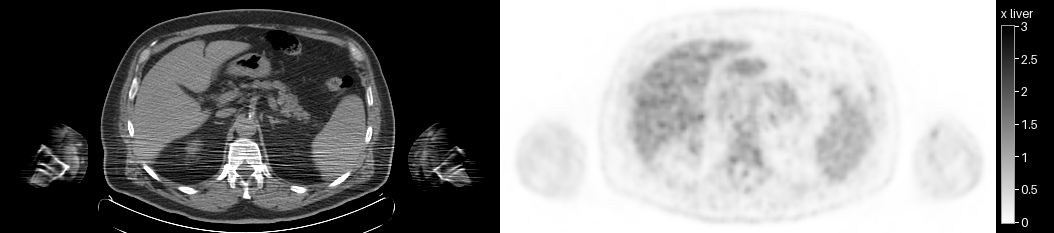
18F-FDG PET/CT, transverse slice; left: CT; right: PET, darker meaning more uptake.
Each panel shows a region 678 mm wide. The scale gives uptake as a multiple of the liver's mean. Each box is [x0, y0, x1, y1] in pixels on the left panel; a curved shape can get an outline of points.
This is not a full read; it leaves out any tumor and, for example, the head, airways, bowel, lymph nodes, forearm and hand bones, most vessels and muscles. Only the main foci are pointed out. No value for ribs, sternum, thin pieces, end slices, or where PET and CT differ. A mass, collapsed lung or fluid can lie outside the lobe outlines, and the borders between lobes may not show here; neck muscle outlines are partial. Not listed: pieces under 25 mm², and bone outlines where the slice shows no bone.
Abdominal level.
Outlined structures:
Left adrenal: [267, 115, 284, 128]
Right adrenal: [216, 121, 222, 124]
Right kidney: [188, 142, 196, 151]
Liver: [133, 40, 250, 158]; mean uptake on this slice 1.0 times the whole liver's mean
Pancreas: outline 255,80 283,83 287,87 286,91 296,95 297,103 310,114 307,122 282,114 277,101 278,90 253,86; about 0.7 x liver
Spleen: [312, 94, 365, 179]; about 0.8 x liver
Stomach with its contents: [229, 53, 270, 77]; about 0.9 x liver
Aorta: [236, 117, 256, 137]; about 0.8 x liver
IVC: [216, 108, 234, 117]
Portal or splenic vein: [217, 91, 238, 103] and [268, 96, 276, 110]
Left paraspinal muscles: [252, 182, 298, 208]; about 0.2 x liver
Right paraspinal muscles: [193, 183, 241, 208]; about 0.3 x liver
Vertebrae (parts of two levels): [228, 139, 262, 187] and [242, 182, 249, 198]; about 0.9 x liver
Right ribs: [129, 82, 137, 98] and [128, 121, 132, 136] and [144, 165, 158, 179] and [217, 168, 227, 179] and [178, 187, 195, 193]
Left ribs: [367, 89, 372, 104] and [366, 127, 371, 141] and [262, 167, 270, 176] and [330, 173, 349, 185] and [291, 186, 306, 192]